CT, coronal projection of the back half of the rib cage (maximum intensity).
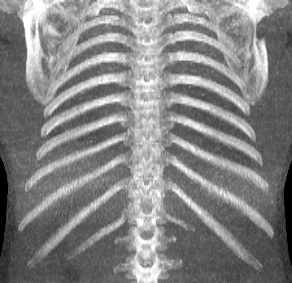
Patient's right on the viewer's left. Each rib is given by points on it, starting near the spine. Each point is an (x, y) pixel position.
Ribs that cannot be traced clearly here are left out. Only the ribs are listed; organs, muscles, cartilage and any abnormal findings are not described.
Right 1st rib: (96, 13)
Right 2nd rib: (116, 5)
Left 2nd rib: (174, 5)
Right 3rd rib: (117, 20) (97, 22)
Left 3rd rib: (175, 19) (196, 20)
Right 4th rib: (118, 37) (98, 41) (77, 50)
Left 4th rib: (177, 36) (198, 37) (218, 46)
Right 5th rib: (119, 57) (98, 60) (76, 69)
Left 5th rib: (177, 56) (198, 58) (218, 66)
Right 6th rib: (118, 78) (97, 80) (76, 90)
Left 6th rib: (176, 78) (197, 81) (218, 89)
Right 7th rib: (118, 98) (97, 103) (76, 110)
Left 7th rib: (176, 97) (197, 103) (218, 111)
Right 8th rib: (118, 117) (97, 124) (76, 133)
Left 8th rib: (176, 118) (197, 126) (218, 135)
Right 9th rib: (118, 138) (97, 147) (76, 156)
Left 9th rib: (176, 140) (197, 151) (218, 161)
Right 10th rib: (118, 159) (96, 173) (75, 184)
Left 10th rib: (176, 162) (196, 178) (217, 191)
Right 11th rib: (117, 186) (96, 203) (75, 220)
Left 11th rib: (175, 188) (196, 209) (217, 227)
Right 12th rib: (117, 223) (96, 237) (76, 251)
Left 12th rib: (175, 220)